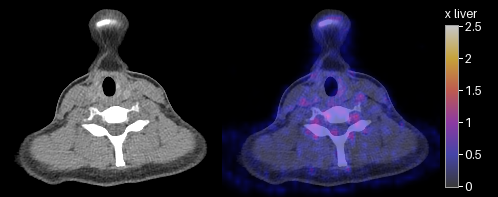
FDG PET/CT, transverse slice; CT on the left, PET fused with CT on the right.
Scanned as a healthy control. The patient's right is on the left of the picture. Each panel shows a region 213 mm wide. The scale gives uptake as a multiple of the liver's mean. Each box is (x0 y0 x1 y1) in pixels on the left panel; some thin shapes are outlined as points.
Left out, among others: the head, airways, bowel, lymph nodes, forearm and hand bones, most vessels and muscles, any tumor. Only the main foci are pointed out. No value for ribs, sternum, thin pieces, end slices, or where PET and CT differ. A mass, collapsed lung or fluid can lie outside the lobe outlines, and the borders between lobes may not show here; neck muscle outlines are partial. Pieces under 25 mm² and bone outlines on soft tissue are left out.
The slice passes through the lower neck.
Anatomy and uptake:
Left thyroid lobe: (124 89 130 98)
Right thyroid lobe: (89 93 94 101)
Left deep back muscles (part): (126 138 151 162); mean uptake 0.2 times the liver's
Right deep back muscles (part): (79 141 110 163); mean uptake 0.3 times the liver's
Cervical vertebrae (parts of two levels): (131 104 138 109) and (88 106 127 122) and outline 139,120 148,122 141,129 126,132 122,140 124,165 117,165 116,147 105,134 97,136 83,126 95,124 105,129 111,137 119,137 126,127; mean uptake 0.6 times the liver's